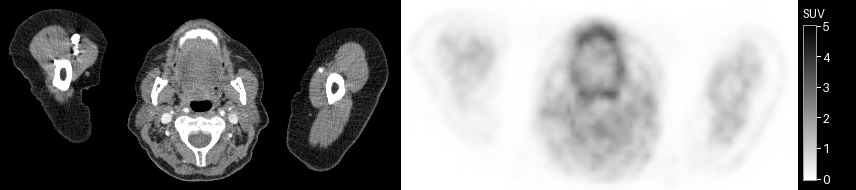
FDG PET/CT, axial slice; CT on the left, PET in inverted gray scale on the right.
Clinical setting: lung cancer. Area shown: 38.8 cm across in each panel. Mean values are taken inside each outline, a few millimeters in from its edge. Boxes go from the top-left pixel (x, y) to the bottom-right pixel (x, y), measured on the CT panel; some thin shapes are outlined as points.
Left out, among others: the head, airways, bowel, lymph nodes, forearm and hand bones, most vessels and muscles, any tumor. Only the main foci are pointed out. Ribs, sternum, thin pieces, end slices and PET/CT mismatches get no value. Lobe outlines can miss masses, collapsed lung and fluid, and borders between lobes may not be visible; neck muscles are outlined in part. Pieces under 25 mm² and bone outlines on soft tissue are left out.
Level of the upper cervical spine.
Anatomy and uptake:
- Left humerus: (326, 72) to (344, 103); SUVmean 0.8
- Right humerus: (53, 58) to (71, 90); SUVmean 0.8
- Cervical vertebra: (176, 116) to (224, 166); SUVmean 1.7